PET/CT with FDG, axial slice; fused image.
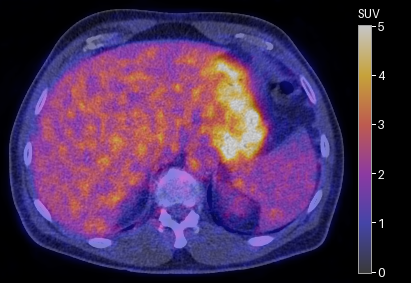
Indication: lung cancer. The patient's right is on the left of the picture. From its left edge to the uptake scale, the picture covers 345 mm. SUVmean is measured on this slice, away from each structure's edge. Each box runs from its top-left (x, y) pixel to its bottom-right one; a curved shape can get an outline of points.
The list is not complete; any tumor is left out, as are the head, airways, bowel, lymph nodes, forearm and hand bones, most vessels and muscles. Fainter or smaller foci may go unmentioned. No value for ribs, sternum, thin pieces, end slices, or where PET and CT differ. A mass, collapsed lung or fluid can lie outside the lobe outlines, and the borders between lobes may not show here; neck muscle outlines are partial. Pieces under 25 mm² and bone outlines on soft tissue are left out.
Abdominal level.
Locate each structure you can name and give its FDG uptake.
The left kidney is at (224, 191) to (244, 213), SUVmean 1.9, below the liver. Liver (33, 39) to (224, 233): SUVmean 2.5. Spleen, (231, 127) to (317, 229), SUVmean 1.9, below the liver. Stomach, (199, 59) to (266, 169), SUVmean 4.4, above the liver. Aorta (185, 148) to (217, 175): SUVmean 2.4, similar to the liver. Inferior vena cava: (154, 147) to (166, 156). Left deep back muscles (188, 228) to (246, 260): SUVmean 0.6. The right deep back muscles are at (116, 227) to (172, 261), SUVmean 0.7. The vertebrae (parts of two levels) are at (156, 170) to (200, 221) and (187, 210) to (197, 220) and outline (185, 219) (191, 222) (195, 221) (195, 226) (185, 226) (181, 233) (186, 243) (181, 247) (174, 246) (176, 233) (172, 227) (165, 226) (164, 222) (172, 221) (180, 225) and (194, 225) to (198, 232). The right ribs are at (36, 88) to (46, 112) and (24, 142) to (30, 164) and (34, 199) to (50, 220) and (87, 239) to (109, 247). Left ribs at (301, 76) to (315, 101) and (321, 134) to (327, 155) and (308, 190) to (321, 210) and (250, 236) to (274, 244).